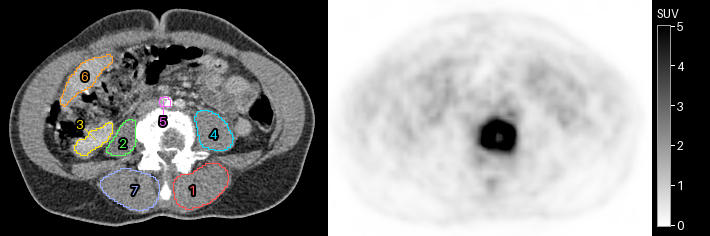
18F-FDG PET/CT, axial view; CT on the left, PET in inverted gray scale on the right.
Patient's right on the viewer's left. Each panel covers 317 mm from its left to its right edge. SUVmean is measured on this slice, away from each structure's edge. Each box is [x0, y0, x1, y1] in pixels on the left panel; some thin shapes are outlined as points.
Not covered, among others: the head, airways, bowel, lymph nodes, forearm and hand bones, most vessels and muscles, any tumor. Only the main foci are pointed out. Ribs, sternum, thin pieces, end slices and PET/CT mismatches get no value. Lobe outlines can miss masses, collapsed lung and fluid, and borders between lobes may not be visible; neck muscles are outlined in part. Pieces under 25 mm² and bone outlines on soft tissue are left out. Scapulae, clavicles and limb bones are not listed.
Abdomen.
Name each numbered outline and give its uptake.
1: left deep back muscles, SUVmean 0.5
2: right psoas, SUVmean 0.6
3: right kidney
4: left psoas, SUVmean 0.7
5: right iliac artery
6: liver
7: right deep back muscles, SUVmean 0.5
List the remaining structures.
Left iliac artery: [174, 99, 184, 109]
Vertebrae (parts of two levels): [135, 110, 208, 169] and [147, 162, 159, 169] and [177, 164, 186, 172] and [160, 187, 169, 198]; SUVmean 1.6 outside the focus
There is a focus of increased uptake in the spine (peak above SUV 5, the top of the scale), at [152, 119, 187, 151].